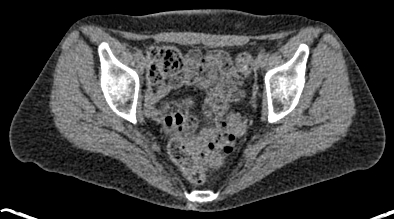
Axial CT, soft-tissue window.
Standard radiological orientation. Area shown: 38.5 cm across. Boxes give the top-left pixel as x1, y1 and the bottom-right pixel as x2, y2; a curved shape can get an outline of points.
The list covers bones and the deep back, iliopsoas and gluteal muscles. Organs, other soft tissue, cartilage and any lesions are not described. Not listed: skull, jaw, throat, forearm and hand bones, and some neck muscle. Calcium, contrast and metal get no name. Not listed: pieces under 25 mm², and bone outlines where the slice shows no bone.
Pelvic level.
[{"structure": "left ilium and acetabulum", "location": "x1=264 y1=43 x2=308 y2=122"}, {"structure": "right ilium and acetabulum", "location": "x1=98 y1=43 x2=139 y2=122"}, {"structure": "coccyx or lowest sacrum", "location": "x1=187 y1=191 x2=216 y2=201"}, {"structure": "left gluteus maximus", "location": "outline 346,106 351,106 348,125 333,144 286,162 254,184 238,186 237,180 244,170 273,145 292,134 323,125"}, {"structure": "right gluteus maximus", "location": "outline 55,110 132,143 171,177 176,192 166,192 140,178 112,156 73,144 56,124"}, {"structure": "left gluteus medius", "location": "x1=297 y1=50 x2=349 y2=125"}, {"structure": "right gluteus medius", "location": "x1=52 y1=53 x2=94 y2=121"}, {"structure": "left gluteus minimus", "location": "outline 318,46 322,48 323,55 313,98 300,115 290,118 300,101 309,76 312,54"}, {"structure": "right gluteus minimus", "location": "x1=78 y1=46 x2=109 y2=112"}, {"structure": "left iliopsoas", "location": "outline 301,30 309,30 313,35 308,41 301,42 280,64 272,67 263,65 266,54 276,51"}, {"structure": "right iliopsoas", "location": "outline 93,31 102,31 133,53 140,54 142,69 135,72 127,67 105,42 92,38"}]